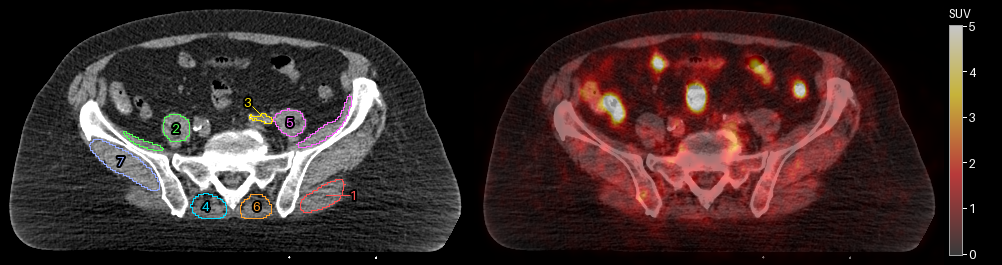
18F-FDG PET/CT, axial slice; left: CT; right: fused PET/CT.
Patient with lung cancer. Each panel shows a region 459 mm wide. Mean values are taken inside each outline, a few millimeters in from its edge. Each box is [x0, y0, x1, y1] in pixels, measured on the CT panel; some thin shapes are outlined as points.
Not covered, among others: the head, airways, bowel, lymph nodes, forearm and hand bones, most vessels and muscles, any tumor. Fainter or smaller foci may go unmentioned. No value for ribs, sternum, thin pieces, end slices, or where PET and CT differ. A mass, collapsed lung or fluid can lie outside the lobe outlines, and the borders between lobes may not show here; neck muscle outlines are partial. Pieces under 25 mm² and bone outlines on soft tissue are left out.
Pelvis.
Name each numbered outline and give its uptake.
1: left gluteus maximus, mean SUV 1.0
2: right psoas and iliacus, mean SUV 0.9
3: left iliac artery
4: right paraspinal muscles, mean SUV 0.8
5: left psoas and iliacus, mean SUV 0.8
6: left paraspinal muscles, mean SUV 0.8
7: right gluteus medius, mean SUV 1.0
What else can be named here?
Right iliac artery: [192, 117, 205, 130]
Left iliac vein: [249, 119, 265, 130]
Right iliac vein: [198, 127, 209, 136]
Right gluteus maximus: [124, 187, 162, 210]; mean SUV 0.9
Left gluteus medius: outline 373,110 379,110 379,127 362,160 319,184 307,187 304,184 313,162 324,151 360,130; mean SUV 1.2
Left iliac bone: outline 360,76 376,84 379,101 372,101 359,126 312,157 303,173 294,207 281,217 276,209 276,199 292,169 296,151 317,147 343,126 352,106 352,81; mean SUV 1.2
Right iliac bone: outline 89,99 97,102 105,120 127,141 143,150 168,157 169,169 179,179 188,202 182,217 172,213 163,198 160,179 142,156 102,136 92,135 87,140 79,114; mean SUV 1.1
Sacrum: [172, 147, 292, 207]; mean SUV 1.3
Vertebra: [222, 133, 232, 135]
There is increased uptake outside the named organs at [129, 96, 148, 119], [321, 84, 330, 95] and [180, 59, 188, 68] (brightest of these: peak above the display maximum of SUV 5). Uptake is also increased at [214, 86, 230, 109] (peak above the display maximum of SUV 5).